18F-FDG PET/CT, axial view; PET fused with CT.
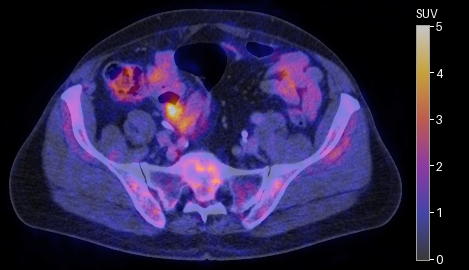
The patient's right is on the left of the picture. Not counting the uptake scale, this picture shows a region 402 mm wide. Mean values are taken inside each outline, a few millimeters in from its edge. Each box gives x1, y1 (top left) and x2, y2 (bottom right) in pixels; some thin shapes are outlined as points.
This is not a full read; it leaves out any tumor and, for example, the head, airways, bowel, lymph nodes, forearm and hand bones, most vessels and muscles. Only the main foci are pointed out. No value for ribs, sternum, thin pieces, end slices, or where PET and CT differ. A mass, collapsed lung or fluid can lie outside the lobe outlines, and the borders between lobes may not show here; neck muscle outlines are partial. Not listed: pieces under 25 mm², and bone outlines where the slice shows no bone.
Pelvic level.
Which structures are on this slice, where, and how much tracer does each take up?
| Structure | Location | Uptake |
|---|---|---|
| left iliac artery | x1=252 y1=112 x2=263 y2=122 | - |
| left iliac vein | x1=242 y1=137 x2=258 y2=153 | - |
| right iliac vein | x1=156 y1=131 x2=169 y2=145 | - |
| left deep back muscles | x1=210 y1=216 x2=238 y2=235 | SUVmean 0.8 |
| right deep back muscles | x1=170 y1=214 x2=198 y2=233 | SUVmean 0.8 |
| left gluteus maximus | outline 347,194 354,197 354,201 337,213 269,235 261,231 268,220 282,212 | SUVmean 0.7 |
| right gluteus maximus | outline 54,189 123,209 141,220 146,228 134,233 88,218 57,202 51,193 | SUVmean 0.7 |
| left gluteus medius | outline 358,123 363,125 367,139 367,173 363,181 295,204 281,205 282,197 296,180 338,158 | SUVmean 0.9 |
| right gluteus medius | outline 51,122 56,123 64,145 76,158 120,183 129,201 124,204 108,201 86,191 62,187 48,178 42,162 42,148 45,131 | SUVmean 0.7 |
| left gluteus minimus | outline 351,120 354,125 343,150 334,159 316,165 335,148 | - |
| right gluteus minimus | outline 62,106 66,108 73,138 95,162 85,161 65,144 59,114 | SUVmean 1.5 |
| left iliopsoas | x1=254 y1=100 x2=338 y2=162 | SUVmean 0.8 |
| right iliopsoas | x1=84 y1=105 x2=153 y2=161 | SUVmean 0.8 |
| left ilium | outline 341,94 356,99 359,107 348,119 336,146 291,180 273,210 261,222 246,227 243,220 262,199 271,168 305,159 325,143 340,109 | SUVmean 1.5 |
| right ilium | outline 77,84 81,87 82,123 89,140 97,150 117,162 138,164 147,192 158,203 164,217 161,227 143,218 119,177 86,152 76,140 70,108 62,94 | SUVmean 1.5 |
| sacrum | x1=142 y1=153 x2=267 y2=212 and x1=183 y1=202 x2=225 y2=221 | SUVmean 1.6 |
There is increased uptake outside the named organs at x1=168 y1=104 x2=179 y2=117 (peak above SUV 5, the top of the scale).